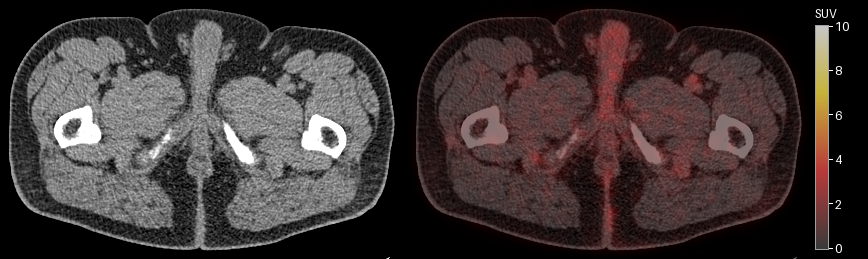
FDG PET/CT, transverse slice; left: CT; right: fused PET/CT.
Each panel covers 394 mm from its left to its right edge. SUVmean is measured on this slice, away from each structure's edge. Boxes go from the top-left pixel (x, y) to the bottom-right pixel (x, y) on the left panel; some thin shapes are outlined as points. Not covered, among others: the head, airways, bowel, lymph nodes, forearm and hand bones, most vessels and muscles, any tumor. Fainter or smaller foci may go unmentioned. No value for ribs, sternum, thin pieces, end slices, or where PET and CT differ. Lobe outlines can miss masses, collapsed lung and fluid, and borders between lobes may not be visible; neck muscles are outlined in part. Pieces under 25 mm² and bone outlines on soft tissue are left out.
Pelvic level.
Anatomy and uptake:
- Left gluteus maximus: (231, 169) to (353, 227); SUVmean 0.6
- Right gluteus maximus: (43, 157) to (170, 225); SUVmean 0.6
- Left inferior pubic (ischiopubic) ramus and ischium: outline (223, 123) (228, 124) (236, 139) (251, 152) (254, 157) (253, 162) (243, 162) (239, 159) (226, 137)
- Left femur: (301, 114) to (346, 157); SUVmean 0.7
- Right femur: (54, 106) to (100, 147); SUVmean 0.8